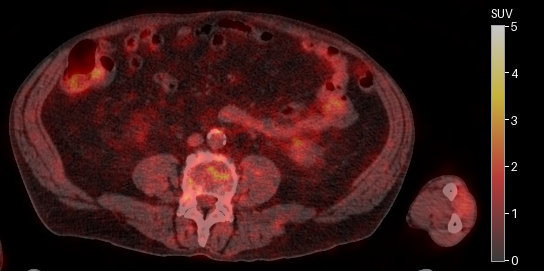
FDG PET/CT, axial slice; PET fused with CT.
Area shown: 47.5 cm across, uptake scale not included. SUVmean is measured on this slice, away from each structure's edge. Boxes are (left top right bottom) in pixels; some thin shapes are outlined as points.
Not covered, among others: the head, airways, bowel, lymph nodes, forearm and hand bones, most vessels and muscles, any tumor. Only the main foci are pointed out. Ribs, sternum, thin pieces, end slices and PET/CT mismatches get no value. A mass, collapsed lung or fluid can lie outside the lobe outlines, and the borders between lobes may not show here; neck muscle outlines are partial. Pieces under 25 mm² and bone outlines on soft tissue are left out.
The slice passes through the abdomen.
[{"structure": "left kidney", "location": "(293 146 313 164)"}, {"structure": "aorta", "location": "(207 129 226 148)", "uptake": "SUVmean 1.4"}, {"structure": "inferior vena cava", "location": "(188 134 203 145)"}, {"structure": "left deep back muscles", "location": "(213 215 276 251)", "uptake": "SUVmean 0.7"}, {"structure": "right deep back muscles", "location": "(136 211 195 248)", "uptake": "SUVmean 0.8"}, {"structure": "left psoas", "location": "(240 155 276 204)", "uptake": "SUVmean 1.1"}, {"structure": "right psoas", "location": "(134 154 176 194)", "uptake": "SUVmean 1.0"}, {"structure": "vertebrae (parts of two levels)", "location": "(177 152 236 221) and outline 193,208 201,214 204,222 208,221 211,212 216,209 224,217 224,221 214,222 207,228 209,234 204,245 199,244 197,237 199,226 192,217 185,216 188,209", "uptake": "SUVmean 1.7"}]